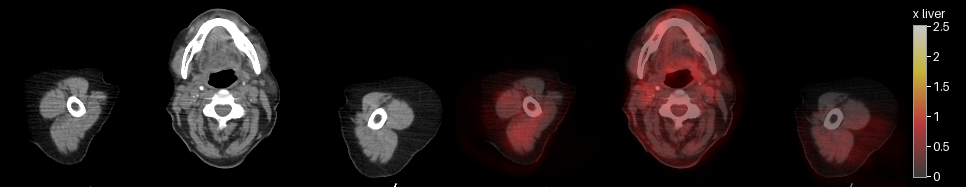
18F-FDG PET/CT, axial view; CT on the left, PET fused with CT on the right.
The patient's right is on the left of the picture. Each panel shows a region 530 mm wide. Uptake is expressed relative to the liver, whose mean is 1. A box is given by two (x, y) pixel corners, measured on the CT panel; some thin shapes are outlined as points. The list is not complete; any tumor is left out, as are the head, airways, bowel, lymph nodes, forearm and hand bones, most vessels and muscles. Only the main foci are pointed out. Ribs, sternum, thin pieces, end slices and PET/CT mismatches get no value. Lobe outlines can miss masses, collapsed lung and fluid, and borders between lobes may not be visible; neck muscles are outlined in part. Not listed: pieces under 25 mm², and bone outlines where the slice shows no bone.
Level of the upper cervical spine.
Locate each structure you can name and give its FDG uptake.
Left humerus (368, 109)-(386, 129): mean uptake 0.1 times the liver's. Right humerus, (67, 96)-(84, 116), mean uptake 0.5 times the liver's. Cervical vertebrae (parts of two levels): (220, 90)-(227, 93) and (203, 95)-(243, 128).